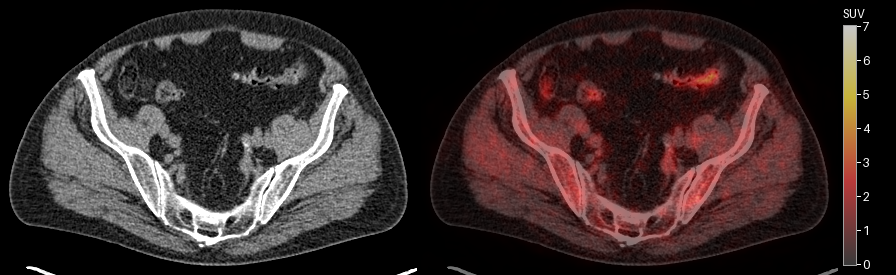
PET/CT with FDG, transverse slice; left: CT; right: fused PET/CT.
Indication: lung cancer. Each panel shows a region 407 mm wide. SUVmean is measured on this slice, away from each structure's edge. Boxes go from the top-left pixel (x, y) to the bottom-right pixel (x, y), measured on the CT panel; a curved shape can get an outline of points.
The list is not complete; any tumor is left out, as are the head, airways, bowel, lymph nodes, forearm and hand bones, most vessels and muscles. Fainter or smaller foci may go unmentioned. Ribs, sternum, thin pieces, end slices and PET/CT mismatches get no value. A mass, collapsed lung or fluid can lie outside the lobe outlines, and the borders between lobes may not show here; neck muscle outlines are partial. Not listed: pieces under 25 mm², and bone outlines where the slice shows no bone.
Pelvic level.
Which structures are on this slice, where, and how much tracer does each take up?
[{"structure": "left iliac artery", "location": "(264, 129) to (271, 146)"}, {"structure": "right iliac artery", "location": "(169, 135) to (179, 143)"}, {"structure": "left iliac vein", "location": "(252, 132) to (265, 146)"}, {"structure": "right iliac vein", "location": "(160, 126) to (168, 137) and (170, 141) to (179, 146)"}, {"structure": "left gluteus maximus", "location": "outline (350, 189) (366, 192) (365, 202) (356, 211) (309, 226) (274, 245) (250, 248) (252, 238) (307, 201)", "uptake": "mean SUV 0.8"}, {"structure": "right gluteus maximus", "location": "outline (52, 176) (115, 193) (132, 206) (149, 213) (171, 242) (160, 245) (117, 223) (64, 205) (53, 197) (47, 185) (47, 179)", "uptake": "mean SUV 0.6"}, {"structure": "left gluteus medius", "location": "(296, 112) to (377, 195)", "uptake": "mean SUV 1.1"}, {"structure": "right gluteus medius", "location": "(43, 99) to (134, 189)", "uptake": "mean SUV 1.3"}, {"structure": "left gluteus minimus", "location": "outline (344, 98) (356, 107) (351, 126) (339, 148) (312, 166) (332, 142) (335, 116)", "uptake": "mean SUV 0.8"}, {"structure": "right gluteus minimus", "location": "outline (78, 89) (85, 96) (92, 129) (114, 154) (90, 142) (79, 128) (73, 106) (73, 93)", "uptake": "mean SUV 0.8"}, {"structure": "left iliopsoas muscle", "location": "(270, 92) to (331, 157)", "uptake": "mean SUV 1.1"}, {"structure": "right iliopsoas muscle", "location": "(103, 96) to (162, 148)", "uptake": "mean SUV 1.1"}, {"structure": "left iliac bone", "location": "outline (335, 84) (342, 84) (346, 94) (337, 107) (328, 148) (300, 170) (285, 199) (265, 223) (261, 222) (261, 201) (272, 182) (272, 170) (315, 142)", "uptake": "mean SUV 1.8"}, {"structure": "right iliac bone", "location": "outline (87, 69) (94, 72) (95, 86) (109, 129) (124, 143) (142, 150) (155, 164) (160, 189) (159, 211) (153, 212) (147, 205) (123, 156) (103, 142) (93, 129) (89, 95) (78, 77)", "uptake": "mean SUV 1.7"}, {"structure": "sacrum", "location": "outline (156, 166) (168, 173) (176, 195) (215, 213) (231, 212) (245, 203) (256, 179) (266, 172) (271, 173) (260, 198) (259, 219) (245, 235) (227, 237) (209, 245) (196, 240) (188, 232) (173, 228) (161, 217) (161, 184)", "uptake": "mean SUV 1.2"}]